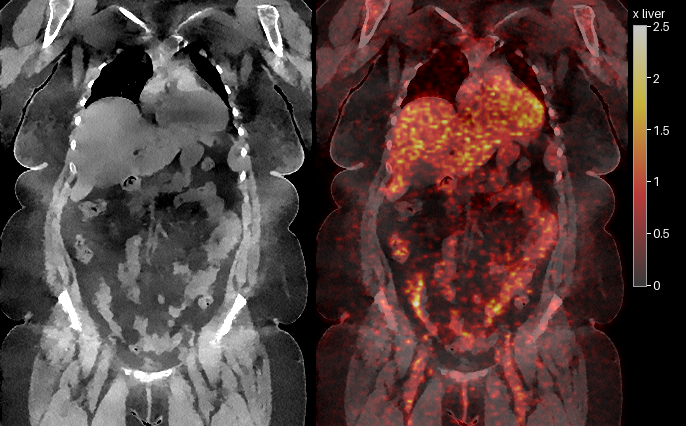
18F-FDG PET/CT, coronal view; CT on the left, PET fused with CT on the right.
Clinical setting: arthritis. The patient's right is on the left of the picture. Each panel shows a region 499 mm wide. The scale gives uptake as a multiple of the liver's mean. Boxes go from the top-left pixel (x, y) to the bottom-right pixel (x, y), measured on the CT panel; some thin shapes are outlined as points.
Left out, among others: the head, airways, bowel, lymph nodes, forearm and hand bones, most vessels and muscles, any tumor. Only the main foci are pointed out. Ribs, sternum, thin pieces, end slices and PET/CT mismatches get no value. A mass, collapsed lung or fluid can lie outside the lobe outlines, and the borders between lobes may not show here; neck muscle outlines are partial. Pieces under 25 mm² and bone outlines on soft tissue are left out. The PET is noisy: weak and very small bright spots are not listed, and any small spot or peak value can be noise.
The plane lies in the front part of the trunk.
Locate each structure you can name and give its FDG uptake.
Structures:
- Bladder: (142, 360) to (153, 368)
- Gallbladder: (96, 164) to (126, 186); about 0.2 x liver
- Liver: (70, 97) to (195, 200); mean uptake on this slice 1.0 times the whole liver's mean
- Middle lobe of the right lung: (85, 69) to (146, 104); about 0.3 x liver
- Upper lobe of the left lung: outline (192, 49) (207, 57) (210, 63) (218, 70) (228, 94) (229, 105) (210, 82) (199, 73) (191, 58); about 0.3 x liver
- Upper lobe of the right lung: (102, 46) to (151, 75); about 0.3 x liver
- Pancreas: outline (187, 170) (191, 172) (191, 180) (189, 184) (183, 185) (181, 190) (159, 190) (150, 199) (143, 199) (137, 208) (132, 208) (130, 201) (133, 197) (141, 194) (140, 191) (149, 181) (162, 177) (162, 184) (168, 185) (171, 181) (170, 175) (175, 172) (184, 174); about 0.5 x liver
- Spleen: (229, 147) to (237, 169)
- Stomach with its contents: (180, 137) to (203, 168); about 0.7 x liver; within 1 cm of its outline or inside it: up to 2.4 x liver
- Heart muscle: outline (202, 89) (215, 92) (226, 107) (227, 120) (220, 129) (213, 129) (213, 127) (221, 125) (223, 112) (212, 96) (204, 95) (192, 107) (196, 116) (206, 126) (197, 125) (183, 115) (180, 110) (179, 104) (183, 96); about 1.2 x liver
- Right atrium: (139, 77) to (163, 111); about 0.7 x liver
- Left ventricle: (193, 96) to (222, 126); about 1.2 x liver
- Right ventricle: (157, 67) to (201, 125); about 0.9 x liver
- Left external iliac or femoral artery: (190, 341) to (195, 359)
- Left femoral artery: (197, 372) to (199, 375)
- Right external iliac or femoral artery: outline (106, 344) (107, 355) (100, 367) (98, 378) (96, 378) (96, 370) (101, 359) (101, 352)
- Left external iliac or femoral vein: (185, 351) to (196, 378); about 0.7 x liver
- Right femoral vein: (100, 352) to (109, 378)
- Left gluteus medius: (232, 319) to (255, 354); about 0.2 x liver
- Right gluteus medius: (42, 337) to (52, 350)
- Left gluteus minimus: (228, 319) to (240, 340); about 0.4 x liver
- Right gluteus minimus: (60, 312) to (68, 330)
- Left iliopsoas muscle: (197, 307) to (224, 383); about 0.3 x liver
- Right iliopsoas muscle: (77, 311) to (99, 374); about 0.3 x liver
- Left iliac bone: outline (238, 294) (244, 297) (245, 303) (235, 312) (228, 330) (219, 338) (222, 324) (229, 315); about 0.7 x liver
- Left pubis: (149, 369) to (171, 379); about 0.4 x liver
- Right iliac bone: outline (63, 290) (66, 290) (78, 320) (78, 328) (76, 329) (72, 326) (68, 312) (63, 309) (63, 305) (58, 300) (58, 294); about 0.6 x liver
- Right pubis: (122, 367) to (144, 379); about 0.6 x liver
- Left clavicle: (183, 9) to (202, 23)
- Right clavicle: outline (118, 5) (125, 7) (135, 16) (139, 17) (148, 30) (145, 30) (139, 23) (136, 23) (127, 15) (122, 13) (119, 10)
- Left humerus: (257, 4) to (282, 55); about 0.5 x liver
- Right humerus: (44, 0) to (73, 45); about 0.6 x liver
- Right ribs: (98, 62) to (105, 69) and (88, 80) to (93, 88) and (80, 97) to (85, 105) and (75, 116) to (79, 124) and (70, 140) to (74, 149) and (69, 162) to (75, 171)
- Left ribs: (216, 65) to (221, 73) and (224, 85) to (229, 93) and (232, 107) to (237, 115) and (238, 127) to (243, 134) and (241, 149) to (246, 156) and (240, 171) to (245, 180)